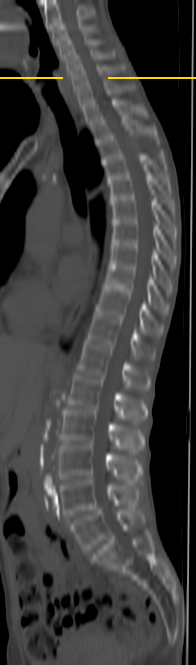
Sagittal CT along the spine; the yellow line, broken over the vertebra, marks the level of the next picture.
Level: C6.
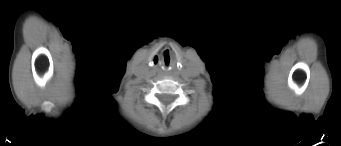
Transverse CT slice, soft-tissue window.
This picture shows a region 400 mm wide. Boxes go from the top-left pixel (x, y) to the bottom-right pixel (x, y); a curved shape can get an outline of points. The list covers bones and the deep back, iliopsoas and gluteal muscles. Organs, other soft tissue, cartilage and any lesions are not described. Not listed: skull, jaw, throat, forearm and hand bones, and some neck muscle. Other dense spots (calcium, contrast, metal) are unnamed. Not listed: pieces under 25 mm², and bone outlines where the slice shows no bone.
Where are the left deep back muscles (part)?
At (171, 110) to (186, 126).
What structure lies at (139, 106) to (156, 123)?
Right deep back muscles (part).
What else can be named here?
Right humerus: (32, 46) to (52, 86)
C6 vertebra: (142, 79) to (192, 115)
Left humerus: (289, 62) to (309, 94)